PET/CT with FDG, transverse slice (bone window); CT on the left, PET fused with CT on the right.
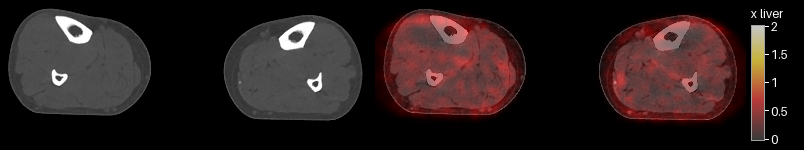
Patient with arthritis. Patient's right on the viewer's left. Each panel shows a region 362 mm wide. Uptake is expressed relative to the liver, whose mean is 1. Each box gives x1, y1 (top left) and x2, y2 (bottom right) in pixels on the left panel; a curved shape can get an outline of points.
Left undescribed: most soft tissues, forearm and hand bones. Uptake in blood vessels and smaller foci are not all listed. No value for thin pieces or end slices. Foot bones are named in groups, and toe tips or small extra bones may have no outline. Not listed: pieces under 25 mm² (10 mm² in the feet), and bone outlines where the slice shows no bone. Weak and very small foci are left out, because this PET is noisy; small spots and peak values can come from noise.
Lower legs.
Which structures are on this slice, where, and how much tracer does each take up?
Left fibula: x1=307 y1=71 x2=323 y2=92. Right fibula: x1=50 y1=68 x2=68 y2=86. Left tibia, x1=279 y1=21 x2=315 y2=50, mean uptake 0.2 times the liver's. Right tibia, x1=55 y1=14 x2=92 y2=44, mean uptake 0.4 times the liver's.